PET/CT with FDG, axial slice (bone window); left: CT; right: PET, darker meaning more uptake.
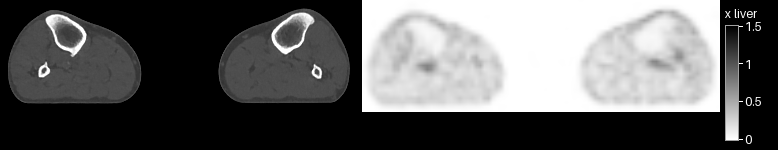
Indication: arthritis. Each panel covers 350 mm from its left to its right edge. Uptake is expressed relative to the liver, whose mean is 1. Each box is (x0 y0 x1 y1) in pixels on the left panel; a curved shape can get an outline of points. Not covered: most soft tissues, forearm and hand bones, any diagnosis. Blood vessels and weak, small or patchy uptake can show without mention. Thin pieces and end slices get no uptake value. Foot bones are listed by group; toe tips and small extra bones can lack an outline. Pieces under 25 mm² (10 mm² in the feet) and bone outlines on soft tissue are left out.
Lower legs.
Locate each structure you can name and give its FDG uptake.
| Structure | Location | Uptake |
|---|---|---|
| left fibula | (311 64 321 77) | - |
| right fibula | (38 63 49 77) | - |
| left tibia | (271 10 313 54) | mean uptake 0.1 times the liver's |
| right tibia | (46 14 86 56) | mean uptake 0.1 times the liver's |